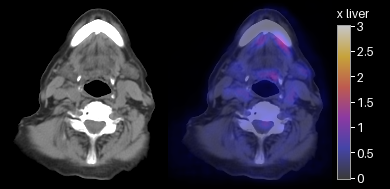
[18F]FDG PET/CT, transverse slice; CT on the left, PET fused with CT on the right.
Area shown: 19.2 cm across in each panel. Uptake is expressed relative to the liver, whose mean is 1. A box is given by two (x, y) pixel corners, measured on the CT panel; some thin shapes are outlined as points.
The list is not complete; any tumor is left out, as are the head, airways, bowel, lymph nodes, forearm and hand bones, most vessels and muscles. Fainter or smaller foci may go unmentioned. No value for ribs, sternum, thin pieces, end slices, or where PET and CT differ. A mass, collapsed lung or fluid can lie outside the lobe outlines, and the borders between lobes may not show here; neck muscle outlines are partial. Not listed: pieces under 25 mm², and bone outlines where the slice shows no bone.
Level of the lower cervical spine.
Anatomy and uptake:
- Left deep back muscles (part): (100, 137)-(120, 157); mean uptake 0.4 times the liver's
- Right deep back muscles (part): (61, 136)-(83, 157); mean uptake 0.4 times the liver's
- Cervical vertebrae (parts of three levels): (88, 102)-(108, 109) and outline (88, 106) (96, 110) (109, 109) (110, 112) (107, 116) (109, 119) (121, 119) (115, 124) (112, 132) (105, 132) (97, 136) (93, 141) (85, 131) (77, 128) (84, 129) (90, 134) (98, 134) (107, 125) (106, 122) (104, 120) (88, 118) (82, 120) (80, 118) (82, 113) (75, 113) (75, 117) (68, 113) (82, 110) and (68, 119)-(85, 129) and (87, 152)-(95, 163)